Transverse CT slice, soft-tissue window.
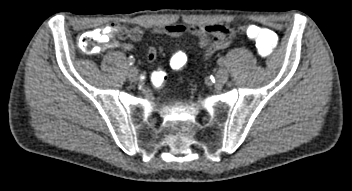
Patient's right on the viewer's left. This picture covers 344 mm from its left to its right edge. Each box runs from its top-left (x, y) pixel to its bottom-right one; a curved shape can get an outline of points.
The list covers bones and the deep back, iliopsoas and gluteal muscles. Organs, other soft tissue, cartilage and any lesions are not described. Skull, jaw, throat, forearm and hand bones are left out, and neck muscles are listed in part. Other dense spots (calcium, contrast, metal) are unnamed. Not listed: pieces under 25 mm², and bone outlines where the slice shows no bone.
Pelvis.
Structures:
Left ilium: outline (295, 14) (306, 17) (297, 67) (286, 83) (264, 102) (243, 141) (228, 152) (225, 150) (228, 124) (236, 103) (236, 91) (239, 88) (260, 88) (275, 78) (284, 63)
Right ilium: outline (56, 14) (63, 16) (64, 36) (75, 70) (94, 87) (117, 90) (120, 94) (118, 101) (126, 113) (132, 134) (132, 152) (125, 152) (116, 143) (98, 107) (68, 80) (59, 66) (53, 31) (48, 24)
Sacrum: (121, 91) to (235, 161)
Left deep back muscles: (195, 161) to (209, 169)
Right deep back muscles: (147, 158) to (172, 169)
Left gluteus maximus: outline (308, 119) (317, 119) (318, 129) (306, 140) (277, 152) (265, 153) (241, 166) (228, 166) (233, 156) (255, 139) (287, 130)
Right gluteus maximus: outline (33, 111) (97, 134) (126, 153) (137, 164) (137, 169) (118, 166) (92, 153) (48, 141) (34, 127) (31, 121)
Left gluteus medius: outline (316, 44) (326, 51) (329, 64) (323, 103) (286, 123) (255, 132) (253, 127) (262, 114) (307, 75)
Right gluteus medius: (25, 53) to (103, 127)
Left gluteus minimus: outline (305, 30) (309, 30) (314, 41) (306, 72) (291, 89) (273, 98) (298, 67)
Right gluteus minimus: outline (47, 33) (52, 41) (53, 55) (58, 66) (67, 80) (83, 96) (65, 86) (51, 72) (50, 62) (45, 53) (44, 41)
Left iliopsoas: (222, 28) to (291, 87)
Right iliopsoas: (70, 47) to (127, 87)